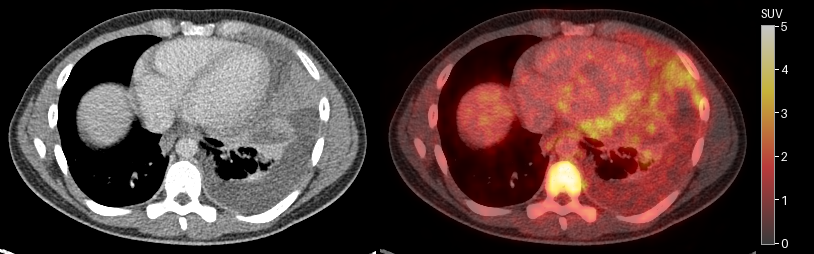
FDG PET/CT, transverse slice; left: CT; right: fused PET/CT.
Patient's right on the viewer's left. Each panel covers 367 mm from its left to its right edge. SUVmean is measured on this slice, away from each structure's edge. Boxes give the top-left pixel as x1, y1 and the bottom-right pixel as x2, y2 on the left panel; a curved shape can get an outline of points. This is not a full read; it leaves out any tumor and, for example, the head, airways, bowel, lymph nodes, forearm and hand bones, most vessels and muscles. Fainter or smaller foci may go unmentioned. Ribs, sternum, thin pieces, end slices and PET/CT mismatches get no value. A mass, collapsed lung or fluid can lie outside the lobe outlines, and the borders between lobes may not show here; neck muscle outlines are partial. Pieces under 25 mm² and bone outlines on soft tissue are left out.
Chest.
On this slice:
Left lower lobe: x1=200 y1=139 x2=270 y2=180
Right lower lobe: x1=58 y1=106 x2=168 y2=206; SUVmean about 0.7
Right middle lobe: outline 146,35 159,38 137,55 128,85 110,80 97,83 80,96 76,105 58,112 61,90 80,59 103,44; SUVmean about 0.4
Myocardium: outline 243,46 257,47 267,53 271,61 270,88 262,103 242,122 231,128 209,128 208,121 225,118 251,102 265,78 263,59 253,52 243,52 198,86 187,102 181,90 212,59; SUVmean about 2.2
Left atrium: x1=183 y1=104 x2=204 y2=122
Right atrium: x1=134 y1=67 x2=179 y2=128; SUVmean about 1.4
Left ventricle: x1=188 y1=53 x2=264 y2=122; SUVmean about 1.6
Right ventricle: x1=151 y1=38 x2=245 y2=91; SUVmean about 1.4
Aorta: x1=175 y1=138 x2=197 y2=157; SUVmean about 1.6
Inferior vena cava: x1=145 y1=115 x2=173 y2=131
Left deep back muscles: x1=188 y1=215 x2=231 y2=235; SUVmean about 0.9
Right deep back muscles: x1=134 y1=213 x2=177 y2=232; SUVmean about 1.0
Right scapula: x1=35 y1=139 x2=44 y2=156
Sternum: x1=186 y1=27 x2=206 y2=34
Vertebrae (parts of two levels): x1=148 y1=161 x2=214 y2=220 and x1=180 y1=216 x2=185 y2=228; SUVmean about 3.8
Right ribs: x1=57 y1=67 x2=70 y2=88 and x1=49 y1=106 x2=57 y2=128 and x1=55 y1=147 x2=67 y2=174 and x1=88 y1=203 x2=130 y2=214
Left ribs: x1=298 y1=52 x2=319 y2=78 and x1=320 y1=98 x2=328 y2=120 and x1=312 y1=139 x2=322 y2=165 and outline 292,193 296,193 293,200 273,219 265,222 249,222 237,217 247,218 265,213
There is a focus of increased uptake in the chest, left of the midline, next to a left rib (peak SUV 3.6 in this picture), at x1=286 y1=62 x2=314 y2=88. There is a focus of increased uptake in the chest, left of the midline, next to a left rib (peak SUV 3.4 in this picture), at x1=314 y1=93 x2=321 y2=106. There is a focus of increased uptake in the chest, left of the midline, next to the myocardium (peak SUV 3.1 in this picture), at x1=271 y1=94 x2=277 y2=104.